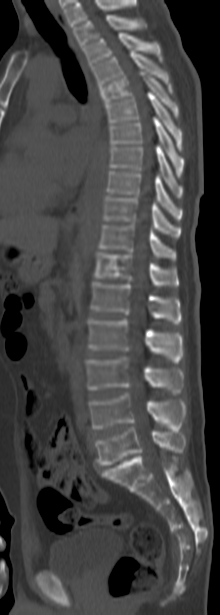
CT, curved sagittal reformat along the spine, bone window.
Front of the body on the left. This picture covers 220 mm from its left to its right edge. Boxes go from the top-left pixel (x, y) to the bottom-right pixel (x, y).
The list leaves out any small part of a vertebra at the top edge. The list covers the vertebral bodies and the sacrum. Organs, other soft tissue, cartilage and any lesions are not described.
T1 at (66, 6) to (84, 23). T2 at (75, 24) to (95, 43). The T3 vertebra is at (84, 42) to (109, 62). The T4 vertebra is at (93, 60) to (120, 82). T5: (101, 80) to (128, 100). T6 at (108, 100) to (137, 122). The T7 vertebra is at (110, 123) to (142, 143). T8: (111, 147) to (142, 169). T9 at (108, 174) to (140, 194). T10 at (104, 198) to (137, 221). The T11 vertebra is at (101, 225) to (134, 249). T12: (96, 254) to (131, 276). L1 at (92, 282) to (130, 311). L2 at (88, 320) to (126, 348). L3: (87, 357) to (128, 389). L4: (90, 395) to (133, 428). The L5 vertebra is at (98, 430) to (139, 464). Sacrum and coccyx at (102, 456) to (206, 605).